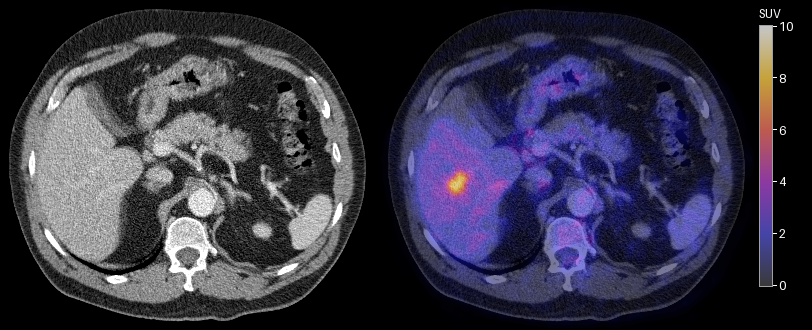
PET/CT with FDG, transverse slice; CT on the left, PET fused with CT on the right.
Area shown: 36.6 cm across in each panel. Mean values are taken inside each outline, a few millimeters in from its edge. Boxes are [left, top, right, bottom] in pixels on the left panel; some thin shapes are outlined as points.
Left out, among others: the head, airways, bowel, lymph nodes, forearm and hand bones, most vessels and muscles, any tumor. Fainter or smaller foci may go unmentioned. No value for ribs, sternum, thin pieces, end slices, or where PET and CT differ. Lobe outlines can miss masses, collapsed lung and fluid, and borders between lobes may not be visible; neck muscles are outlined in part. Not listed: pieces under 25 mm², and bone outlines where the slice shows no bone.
Abdominal level.
Left adrenal gland: [222, 181, 248, 203]. Right adrenal gland: [142, 182, 161, 192]. Gallbladder outline 86,84 97,88 114,120 124,128 125,135 114,134 89,109 83,89: SUVmean 0.9. The left kidney is at [254, 224, 270, 237]. Liver, [37, 87, 142, 261], SUVmean 2.3 outside the focus. The right lower lobe is at [102, 259, 150, 273] and [88, 263, 100, 269]. The pancreas is at [157, 113, 247, 160], SUVmean 1.8. Spleen [288, 195, 331, 249]: SUVmean 1.8. Stomach, [142, 56, 228, 115], SUVmean 2.1. The aorta is at [188, 188, 214, 217], SUVmean 2.2. The inferior vena cava is at [146, 165, 171, 184], SUVmean 2.0. The portal and splenic vein is at [265, 181, 294, 212] and [151, 141, 173, 157], SUVmean 2.5. The left deep back muscles are at [195, 267, 261, 297], SUVmean 0.7. The right deep back muscles are at [120, 268, 182, 300], SUVmean 0.7. The vertebrae (parts of two levels) are at [165, 218, 210, 271] and [174, 267, 201, 291], SUVmean 2.4. Right ribs: [48, 101, 57, 110] and [29, 153, 34, 177] and [46, 230, 65, 255] and [108, 276, 127, 283]. Left ribs at [332, 144, 339, 161] and [332, 204, 341, 224] and [277, 264, 296, 274].
Focal uptake in the liver, at [65, 168, 91, 197]: peak SUV 8.8 in this picture.